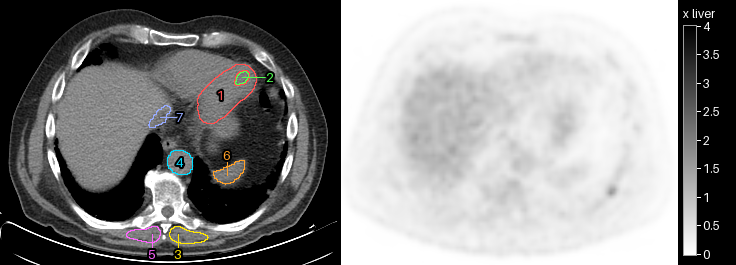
[18F]FDG PET/CT, axial slice; left: CT; right: PET, darker meaning more uptake.
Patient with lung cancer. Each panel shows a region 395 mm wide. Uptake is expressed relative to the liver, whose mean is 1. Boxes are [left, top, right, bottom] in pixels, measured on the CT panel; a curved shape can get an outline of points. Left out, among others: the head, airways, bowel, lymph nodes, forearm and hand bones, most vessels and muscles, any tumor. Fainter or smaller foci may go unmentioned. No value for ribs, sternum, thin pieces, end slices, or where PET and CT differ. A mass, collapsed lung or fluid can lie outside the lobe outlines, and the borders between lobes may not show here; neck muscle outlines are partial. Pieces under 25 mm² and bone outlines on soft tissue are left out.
Level of the lung bases and upper abdomen.
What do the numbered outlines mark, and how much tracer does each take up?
1: myocardium
2: left ventricle
3: left deep back muscles, mean uptake 0.3 times the liver's
4: aorta, mean uptake 0.8 times the liver's
5: right deep back muscles, mean uptake 0.3 times the liver's
6: spleen
7: inferior vena cava
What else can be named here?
Liver: [57, 65, 166, 188]; here 1.0 times the whole liver's mean
Left lower lobe: outline 285,146 285,156 274,186 268,186 264,190 268,193 265,200 243,218 225,223 212,222 191,201 188,188 193,178 195,157 206,164 214,184 223,189 240,189 263,182 275,169; mean uptake 0.4 times the liver's
Right lower lobe: outline 152,134 156,135 160,143 161,160 144,174 143,192 140,196 142,202 128,218 99,219 77,204 63,179 56,147 74,181 85,191 102,193 117,187 125,179 145,139; mean uptake 0.4 times the liver's
Right middle lobe: [80, 48, 101, 67] and [100, 45, 115, 55]
Stomach: [213, 116, 236, 137]
Right ventricle: [159, 51, 234, 99]; mean uptake 0.7 times the liver's
Sternum: [149, 30, 198, 45]
Vertebrae (parts of two levels): [139, 174, 195, 228] and [161, 224, 170, 231]; mean uptake 0.8 times the liver's
Right ribs: [71, 47, 87, 68] and [52, 77, 64, 101] and [46, 116, 54, 137] and [48, 152, 59, 180] and outline 149,206 150,211 137,225 125,228 95,227 76,211 78,209 103,222 125,223 143,214
Left ribs: [258, 54, 274, 70] and [282, 81, 292, 97] and [287, 115, 296, 140] and [282, 156, 291, 180] and [184, 203, 189, 212] and outline 260,211 259,215 251,222 237,230 214,230 207,226 239,223 and [192, 217, 204, 226]